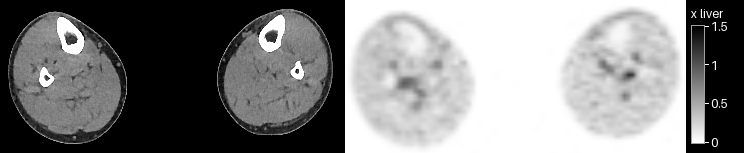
[18F]FDG PET/CT, axial view; CT on the left, PET in inverted gray scale on the right.
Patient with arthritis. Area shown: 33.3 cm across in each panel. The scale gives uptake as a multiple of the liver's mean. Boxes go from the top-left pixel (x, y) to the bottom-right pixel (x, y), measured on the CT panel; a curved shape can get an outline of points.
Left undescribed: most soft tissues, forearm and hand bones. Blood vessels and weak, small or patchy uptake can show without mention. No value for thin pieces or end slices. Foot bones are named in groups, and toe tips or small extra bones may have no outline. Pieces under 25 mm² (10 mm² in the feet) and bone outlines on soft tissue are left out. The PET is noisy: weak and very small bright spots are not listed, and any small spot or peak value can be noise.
The slice passes through the lower legs.
[{"structure": "left fibula", "location": "(292, 61) to (303, 79)"}, {"structure": "right fibula", "location": "(40, 68) to (53, 87)"}, {"structure": "left tibia", "location": "(259, 14) to (286, 53)", "uptake": "mean uptake 0.1 times the liver's"}, {"structure": "right tibia", "location": "(57, 17) to (83, 54)", "uptake": "mean uptake 0.1 times the liver's"}]